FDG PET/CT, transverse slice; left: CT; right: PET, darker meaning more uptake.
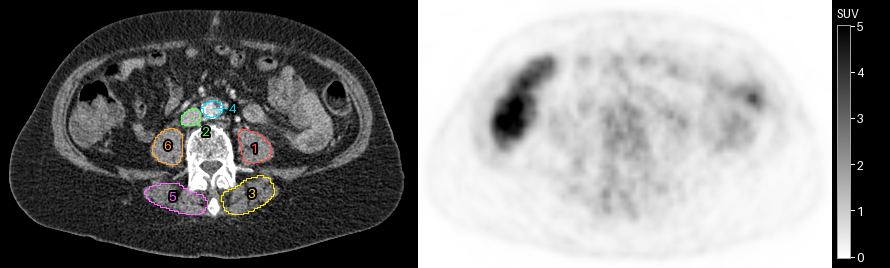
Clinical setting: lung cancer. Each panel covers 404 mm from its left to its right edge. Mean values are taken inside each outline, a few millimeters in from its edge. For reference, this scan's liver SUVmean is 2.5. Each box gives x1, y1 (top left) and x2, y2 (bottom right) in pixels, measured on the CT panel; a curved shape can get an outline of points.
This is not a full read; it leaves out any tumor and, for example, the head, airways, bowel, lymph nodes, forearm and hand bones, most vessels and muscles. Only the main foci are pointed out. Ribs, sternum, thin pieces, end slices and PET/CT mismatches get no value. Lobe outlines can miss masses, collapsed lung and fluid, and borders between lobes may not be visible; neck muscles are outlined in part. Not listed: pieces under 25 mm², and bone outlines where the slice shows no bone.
Abdominal level.
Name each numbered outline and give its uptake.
1: left psoas, SUVmean 0.9
2: inferior vena cava, SUVmean 1.9, below the liver
3: left deep back muscles, SUVmean 0.7
4: aorta, SUVmean 1.9, below the liver
5: right deep back muscles, SUVmean 1.1
6: right psoas, SUVmean 0.9
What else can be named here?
Vertebrae (parts of two levels): x1=184 y1=126 x2=251 y2=188 and x1=217 y1=177 x2=227 y2=187 and x1=195 y1=180 x2=205 y2=188 and x1=208 y1=199 x2=217 y2=213; SUVmean 1.7
There is increased uptake outside the named organs at x1=77 y1=93 x2=106 y2=135 and x1=103 y1=80 x2=110 y2=87 (brightest of these: peak above SUV 5, the top of the scale).